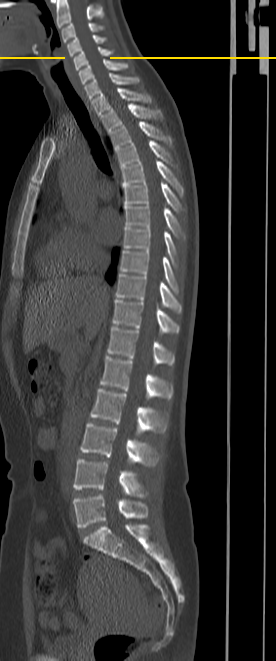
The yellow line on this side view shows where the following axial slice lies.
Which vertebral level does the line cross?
Level: C5.
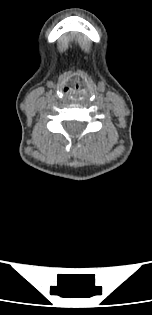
Axial CT, soft-tissue window.
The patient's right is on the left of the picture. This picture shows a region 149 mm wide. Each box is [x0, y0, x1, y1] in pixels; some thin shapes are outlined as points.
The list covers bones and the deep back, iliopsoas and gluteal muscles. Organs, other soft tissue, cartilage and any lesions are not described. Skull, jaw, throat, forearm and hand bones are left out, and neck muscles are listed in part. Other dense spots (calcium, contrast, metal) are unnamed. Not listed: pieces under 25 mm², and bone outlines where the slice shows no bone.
| Structure | Location |
|---|---|
| C5 vertebra | outline 91,106 96,106 96,110 88,112 90,121 60,120 59,124 70,141 60,131 49,130 51,118 48,115 60,114 54,108 88,109 and [83, 122, 100, 134] and [95, 114, 103, 117] |
| left deep back muscles (part) | [83, 146, 91, 153] |